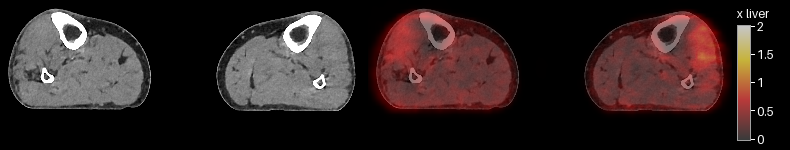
[18F]FDG PET/CT, axial view; CT on the left, PET fused with CT on the right.
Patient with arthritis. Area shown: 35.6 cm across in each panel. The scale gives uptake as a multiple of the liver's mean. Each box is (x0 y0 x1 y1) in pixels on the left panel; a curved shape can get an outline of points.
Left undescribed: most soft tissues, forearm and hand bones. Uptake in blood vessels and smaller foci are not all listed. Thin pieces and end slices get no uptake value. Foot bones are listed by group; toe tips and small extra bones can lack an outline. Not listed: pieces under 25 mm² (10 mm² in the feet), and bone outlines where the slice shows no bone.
The slice passes through the lower legs.
Left fibula: (314 74 326 88). Right fibula at (41 68 54 82). Left tibia (284 14 321 52): mean uptake 0.1 times the liver's. Right tibia (52 11 86 48): mean uptake 0.2 times the liver's.